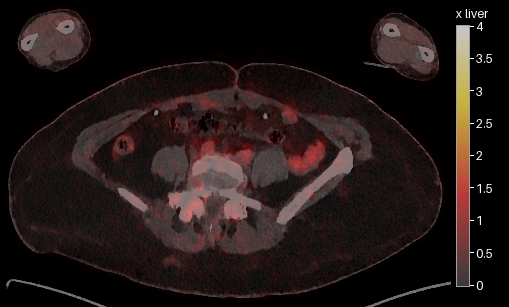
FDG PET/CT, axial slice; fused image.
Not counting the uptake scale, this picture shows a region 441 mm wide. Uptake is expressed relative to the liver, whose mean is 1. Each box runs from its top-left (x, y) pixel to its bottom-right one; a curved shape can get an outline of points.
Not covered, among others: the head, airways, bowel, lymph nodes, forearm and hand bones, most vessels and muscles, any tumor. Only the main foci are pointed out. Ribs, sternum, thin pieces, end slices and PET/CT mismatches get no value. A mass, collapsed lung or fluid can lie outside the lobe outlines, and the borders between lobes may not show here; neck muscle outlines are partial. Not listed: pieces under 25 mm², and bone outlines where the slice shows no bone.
Level of the iliac crests.
Outlined structures:
- Left common iliac artery: (236, 150) to (254, 162)
- Right common iliac artery: (202, 141) to (214, 151)
- Left common iliac vein: (232, 155) to (244, 165)
- Right common iliac vein: (192, 152) to (201, 157)
- Left deep back muscles: (221, 215) to (278, 252); mean uptake 0.2 times the liver's
- Right deep back muscles: (150, 207) to (208, 249); mean uptake 0.2 times the liver's
- Left gluteus medius: (322, 181) to (337, 195)
- Left psoas: (250, 150) to (284, 183); mean uptake 0.1 times the liver's
- Right psoas: (153, 147) to (188, 180); mean uptake 0.1 times the liver's
- Left ilium: outline (346, 145) (355, 152) (353, 168) (332, 176) (308, 195) (284, 227) (277, 225) (279, 212) (321, 175); mean uptake 0.3 times the liver's
- Right ilium: outline (105, 180) (146, 201) (150, 206) (149, 216) (144, 216) (131, 207) (126, 200) (111, 190)
- Vertebrae (parts of two levels): (196, 155) to (239, 173) and (168, 185) to (261, 219) and (185, 209) to (195, 219) and (226, 212) to (235, 217); mean uptake 0.4 times the liver's